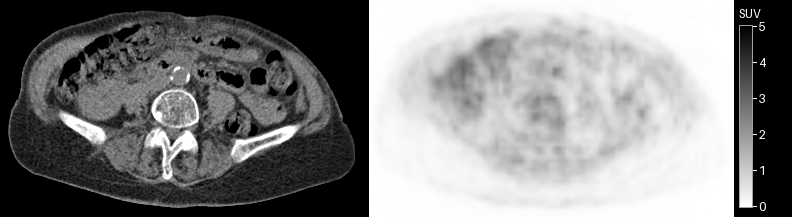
PET/CT with FDG, transverse slice; CT on the left, PET in inverted gray scale on the right.
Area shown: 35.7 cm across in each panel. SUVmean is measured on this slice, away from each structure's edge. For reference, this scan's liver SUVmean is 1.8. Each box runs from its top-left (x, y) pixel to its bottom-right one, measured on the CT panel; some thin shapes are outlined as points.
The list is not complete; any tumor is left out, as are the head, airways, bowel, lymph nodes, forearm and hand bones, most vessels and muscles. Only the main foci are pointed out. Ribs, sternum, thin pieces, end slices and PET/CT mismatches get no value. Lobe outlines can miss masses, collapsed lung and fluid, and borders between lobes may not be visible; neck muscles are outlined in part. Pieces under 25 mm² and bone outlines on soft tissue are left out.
Lower abdomen, at the iliac crests.
Anatomy and uptake:
Right kidney: (79, 81) to (120, 120); mean SUV 1.9, similar to the liver
Aorta: (170, 67) to (189, 84); mean SUV 1.5, below the liver
IVC: (152, 74) to (169, 89)
Left paraspinal muscles: (176, 148) to (226, 183); mean SUV 1.1
Right paraspinal muscles: (107, 138) to (158, 178); mean SUV 1.2
Left psoas muscle: (209, 90) to (232, 123); mean SUV 1.2
Right psoas muscle: (124, 82) to (148, 115); mean SUV 1.1
Left iliac bone: outline (296, 124) (300, 125) (298, 129) (280, 143) (261, 147) (240, 161) (233, 160) (230, 155) (239, 139) (257, 138); mean SUV 1.0
Right iliac bone: (58, 111) to (104, 144); mean SUV 0.9
Vertebrae (parts of two levels): (152, 90) to (198, 127) and (144, 128) to (158, 146) and outline (161, 131) (170, 145) (184, 134) (188, 138) (188, 149) (179, 150) (169, 161) (171, 175) (168, 178) (162, 177) (162, 148) (153, 144) and (186, 131) to (197, 150); mean SUV 1.7